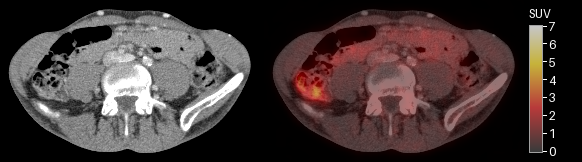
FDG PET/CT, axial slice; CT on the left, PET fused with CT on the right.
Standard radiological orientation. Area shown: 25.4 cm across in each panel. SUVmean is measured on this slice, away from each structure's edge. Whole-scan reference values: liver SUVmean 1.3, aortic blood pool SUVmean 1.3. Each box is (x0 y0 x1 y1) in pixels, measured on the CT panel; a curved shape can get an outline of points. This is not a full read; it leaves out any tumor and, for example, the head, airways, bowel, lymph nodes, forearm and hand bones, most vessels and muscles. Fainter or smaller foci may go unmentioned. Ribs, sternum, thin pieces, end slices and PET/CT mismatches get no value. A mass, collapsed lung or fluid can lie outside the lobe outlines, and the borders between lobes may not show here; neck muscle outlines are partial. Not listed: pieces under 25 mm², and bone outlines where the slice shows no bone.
Lower abdomen, at the iliac crests.
The left common iliac artery is at (142 56 152 66). The left common iliac vein is at (120 54 135 61). Right common iliac vein: (107 53 118 63). Left deep back muscles, (133 116 179 150), SUVmean 0.6. Right deep back muscles (63 114 122 149): SUVmean 0.5. Left gluteus medius at (199 108 213 120). The left psoas is at (153 62 187 96), SUVmean 0.7. Right psoas, (68 62 101 100), SUVmean 0.7. Left ilium outline 237,73 243,73 241,81 215,103 203,107 189,127 182,129 180,116 183,111 216,93: SUVmean 0.8. Right ilium: (37 102 58 117). The vertebrae (parts of two levels) are at (102 67 166 113) and (110 108 116 113) and (136 108 142 113).